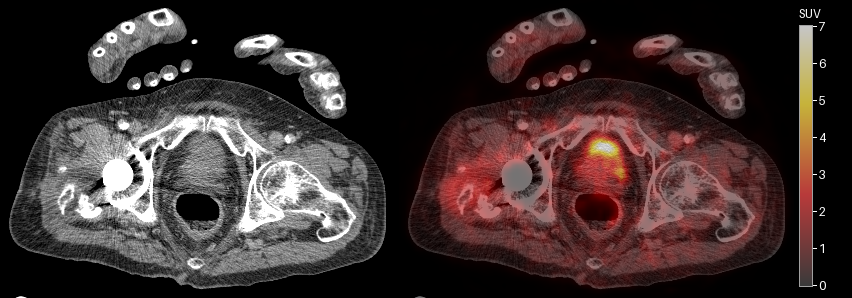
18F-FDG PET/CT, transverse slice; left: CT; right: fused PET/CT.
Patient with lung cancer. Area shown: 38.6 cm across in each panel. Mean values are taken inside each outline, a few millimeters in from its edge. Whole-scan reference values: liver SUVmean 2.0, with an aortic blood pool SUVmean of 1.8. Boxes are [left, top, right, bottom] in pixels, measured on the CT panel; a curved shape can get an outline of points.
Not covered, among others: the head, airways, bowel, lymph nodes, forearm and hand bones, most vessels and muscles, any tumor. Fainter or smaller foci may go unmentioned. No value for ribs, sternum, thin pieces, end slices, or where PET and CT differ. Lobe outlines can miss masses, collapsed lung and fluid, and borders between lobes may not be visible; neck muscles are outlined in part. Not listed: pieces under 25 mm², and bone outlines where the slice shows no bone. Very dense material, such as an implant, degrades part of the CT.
Pelvis.
| Structure | Location | Uptake |
|---|---|---|
| bladder | [184, 133, 226, 175] | peak above the display maximum of SUV 7 |
| left femoral artery | [285, 134, 296, 142] | - |
| right femoral artery | [117, 120, 127, 128] | - |
| left femoral vein | [268, 132, 284, 145] | - |
| right femoral vein | [129, 121, 141, 133] | - |
| left gluteus maximus | [214, 243, 330, 273] | mean SUV 1.0 |
| right gluteus maximus | outline 51,218 80,229 116,232 150,241 167,252 170,262 165,265 143,262 108,246 60,239 49,230 | mean SUV 0.8 |
| left iliopsoas muscle | [294, 144, 332, 182] | mean SUV 0.9 |
| right iliopsoas muscle | [83, 124, 112, 143] | mean SUV 0.9 |
| left acetabulum, ischium and pubis | outline 211,115 238,120 242,131 269,152 265,160 270,162 259,171 258,185 261,183 267,197 282,209 284,216 281,219 262,223 253,230 240,230 253,174 253,158 249,154 240,156 234,153 218,134 210,131 208,121 | mean SUV 1.0 |
| right pelvic bone | outline 177,115 201,115 204,123 199,130 186,134 173,148 160,148 153,154 152,206 155,219 143,222 127,211 117,210 109,203 109,198 127,194 140,182 143,174 140,161 135,154 126,151 125,144 167,126 | mean SUV 1.0 |
| coccyx or lowest sacrum | [188, 258, 201, 268] | - |
| left femur | [260, 160, 354, 241] | mean SUV 0.7 |
| right femur | [58, 183, 102, 221] and [101, 158, 133, 193] | mean SUV 0.9 |
Increased uptake in or close to the bladder lies at [191, 139, 218, 156] and [219, 169, 222, 176]; highest among them: peak above the display maximum of SUV 7.